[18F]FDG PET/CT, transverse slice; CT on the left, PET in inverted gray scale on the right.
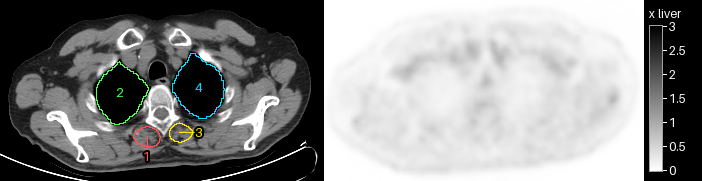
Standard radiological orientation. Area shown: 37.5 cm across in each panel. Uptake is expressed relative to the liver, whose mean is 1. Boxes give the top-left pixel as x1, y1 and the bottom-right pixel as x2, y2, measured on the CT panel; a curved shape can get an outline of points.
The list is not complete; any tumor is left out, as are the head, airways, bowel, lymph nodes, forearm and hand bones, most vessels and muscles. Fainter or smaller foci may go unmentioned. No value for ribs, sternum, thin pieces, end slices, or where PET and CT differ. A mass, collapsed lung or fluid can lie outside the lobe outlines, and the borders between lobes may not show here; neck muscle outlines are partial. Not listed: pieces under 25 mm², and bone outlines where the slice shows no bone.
Lower neck and top of the chest.
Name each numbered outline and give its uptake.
1: right paraspinal muscles, about 0.4 x liver
2: upper lobe of the right lung, about 0.2 x liver
3: left paraspinal muscles, about 0.4 x liver
4: upper lobe of the left lung, about 0.2 x liver
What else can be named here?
Left clavicle: x1=169 y1=29 x2=191 y2=45; about 0.2 x liver
Right clavicle: x1=116 y1=29 x2=142 y2=49; about 0.2 x liver
Left scapula: outline 266,95 275,96 279,101 265,110 261,132 254,147 247,149 244,144 252,135 253,127 248,123 234,123 249,115; about 0.4 x liver
Right scapula: outline 55,110 64,112 74,128 95,133 79,139 87,156 86,161 77,159 77,149 69,140 63,126 57,120 47,118; about 0.3 x liver
Vertebrae (parts of two levels): x1=150 y1=86 x2=166 y2=92 and x1=145 y1=91 x2=178 y2=133
Right ribs: x1=98 y1=59 x2=115 y2=77 and x1=88 y1=96 x2=96 y2=111 and x1=142 y1=103 x2=145 y2=111 and x1=100 y1=123 x2=113 y2=130
Left ribs: x1=200 y1=51 x2=221 y2=69 and x1=224 y1=88 x2=232 y2=102 and x1=218 y1=110 x2=229 y2=121